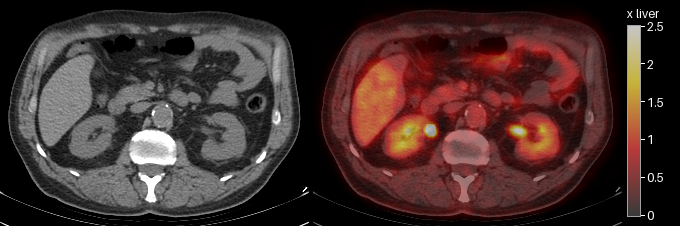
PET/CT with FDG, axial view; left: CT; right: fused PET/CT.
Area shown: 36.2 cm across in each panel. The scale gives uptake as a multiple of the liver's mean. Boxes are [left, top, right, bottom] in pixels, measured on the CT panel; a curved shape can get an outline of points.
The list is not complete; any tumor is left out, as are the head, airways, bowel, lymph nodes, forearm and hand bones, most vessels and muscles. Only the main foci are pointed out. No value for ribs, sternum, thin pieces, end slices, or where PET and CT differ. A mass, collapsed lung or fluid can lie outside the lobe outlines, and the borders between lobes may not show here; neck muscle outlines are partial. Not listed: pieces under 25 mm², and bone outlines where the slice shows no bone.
The slice passes through the abdomen.
| Structure | Location | Uptake |
|---|---|---|
| left kidney | [201, 112, 245, 159] | mean uptake 1.1 times the liver's |
| right kidney | [69, 115, 114, 158] | mean uptake 1.3 times the liver's |
| liver | [39, 55, 93, 145] | here 1.1 times the whole liver's mean |
| pancreas | [119, 84, 153, 101] | mean uptake 0.8 times the liver's |
| aorta | [151, 103, 172, 127] | mean uptake 0.8 times the liver's |
| inferior vena cava | [131, 102, 148, 113] | - |
| left deep back muscles | [157, 177, 216, 206] | mean uptake 0.3 times the liver's |
| right deep back muscles | [80, 177, 145, 205] | mean uptake 0.3 times the liver's |
| left psoas | [178, 147, 186, 166] | - |
| right psoas | [119, 148, 128, 165] | - |
| vertebrae (parts of two levels) | [135, 131, 173, 146] and [131, 154, 174, 163] and [141, 176, 160, 201] | - |
| right ribs | [37, 145, 45, 156] and [71, 171, 78, 175] | - |
| left ribs | [257, 152, 265, 162] and [221, 176, 230, 180] | - |
Increased uptake in or close to the left kidney lies at [199, 128, 210, 134]; peak above 2.5 times the liver's mean, the top of the scale. Increased uptake in or close to the right kidney lies at [91, 127, 98, 134] and [112, 124, 122, 135]; highest among them: peak above 2.5 times the liver's mean, the top of the scale.